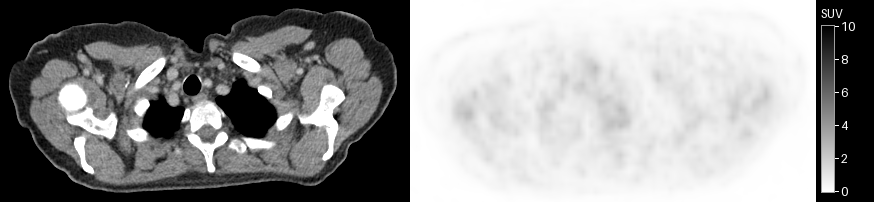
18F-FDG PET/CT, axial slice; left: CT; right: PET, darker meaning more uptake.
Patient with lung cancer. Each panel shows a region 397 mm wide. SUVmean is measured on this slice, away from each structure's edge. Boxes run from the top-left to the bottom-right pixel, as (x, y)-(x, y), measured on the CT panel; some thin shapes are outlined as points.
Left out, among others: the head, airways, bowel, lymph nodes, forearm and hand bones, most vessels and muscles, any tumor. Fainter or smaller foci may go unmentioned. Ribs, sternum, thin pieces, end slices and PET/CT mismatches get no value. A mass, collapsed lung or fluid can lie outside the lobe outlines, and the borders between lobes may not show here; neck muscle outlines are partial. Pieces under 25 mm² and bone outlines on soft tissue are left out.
The slice passes through the thoracic inlet.
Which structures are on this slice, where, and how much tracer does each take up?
| Structure | Location | Uptake |
|---|---|---|
| left upper lobe | (218, 81)-(274, 136) | SUVmean 0.6 |
| right upper lobe | (144, 98)-(183, 135) | - |
| left deep back muscles | (215, 146)-(243, 168) | SUVmean 0.8 |
| right deep back muscles | (170, 143)-(203, 167) | SUVmean 0.8 |
| left clavicle | (232, 53)-(260, 73) | SUVmean 0.8 |
| right clavicle | (136, 58)-(165, 88) | SUVmean 1.0 |
| right humerus | (58, 83)-(87, 113) | SUVmean 1.3 |
| left scapula | outline (327, 85) (340, 89) (344, 97) (332, 111) (337, 131) (332, 153) (324, 159) (328, 148) (326, 133) (318, 131) (314, 123) (302, 122) (297, 114) (312, 112) | SUVmean 1.4 |
| right scapula | outline (88, 105) (98, 119) (104, 120) (112, 113) (116, 118) (111, 136) (90, 135) (85, 140) (85, 158) (92, 172) (83, 168) (75, 148) (74, 142) (81, 130) (66, 117) (66, 114) | SUVmean 1.3 |
| vertebrae (parts of two levels) | (190, 104)-(220, 131) and (217, 134)-(225, 137) and outline (187, 135) (196, 135) (203, 143) (214, 143) (217, 138) (226, 135) (226, 139) (222, 144) (217, 145) (211, 154) (213, 171) (207, 170) (206, 157) and (230, 140)-(245, 151) | SUVmean 2.0 |
| right ribs | (135, 100)-(148, 114) and (183, 110)-(189, 120) and (129, 129)-(146, 140) | - |
| left ribs | (258, 88)-(271, 97) and (277, 114)-(291, 130) and (243, 138)-(271, 147) | - |